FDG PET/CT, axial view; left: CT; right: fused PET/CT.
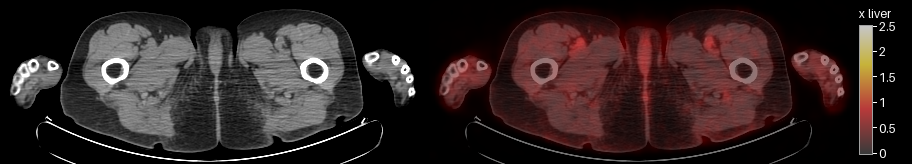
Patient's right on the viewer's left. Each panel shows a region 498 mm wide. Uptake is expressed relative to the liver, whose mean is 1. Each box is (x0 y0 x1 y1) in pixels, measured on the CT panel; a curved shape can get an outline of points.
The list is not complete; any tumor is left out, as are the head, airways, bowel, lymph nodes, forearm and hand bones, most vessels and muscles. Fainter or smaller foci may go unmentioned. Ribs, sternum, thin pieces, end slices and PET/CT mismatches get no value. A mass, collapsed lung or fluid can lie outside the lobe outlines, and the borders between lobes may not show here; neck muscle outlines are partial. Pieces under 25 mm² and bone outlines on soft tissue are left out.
Upper thighs.
Anatomy and uptake:
Left gluteus maximus: (269 92 328 129); mean uptake 0.3 times the liver's
Right gluteus maximus: (108 92 171 133); mean uptake 0.3 times the liver's
Left femur: (300 57 328 83); mean uptake 0.2 times the liver's
Right femur: (101 58 128 84); mean uptake 0.2 times the liver's